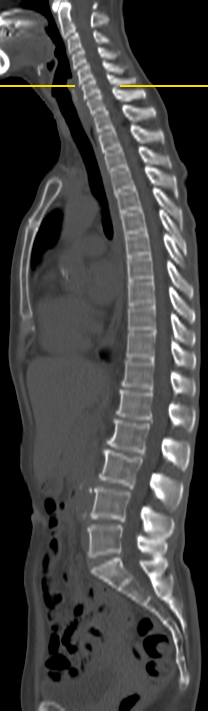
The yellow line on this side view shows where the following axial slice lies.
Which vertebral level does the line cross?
The slice is at C6.
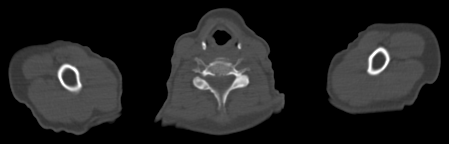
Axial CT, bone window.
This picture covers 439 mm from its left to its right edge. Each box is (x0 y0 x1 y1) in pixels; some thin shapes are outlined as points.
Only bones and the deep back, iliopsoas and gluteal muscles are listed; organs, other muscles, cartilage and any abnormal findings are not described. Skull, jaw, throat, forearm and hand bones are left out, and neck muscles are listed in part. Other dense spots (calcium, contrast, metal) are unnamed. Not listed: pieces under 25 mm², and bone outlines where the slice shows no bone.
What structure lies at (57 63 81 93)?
Right humerus.
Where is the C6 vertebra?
Outline 196,57 206,65 216,60 233,65 241,59 235,69 249,68 242,73 249,82 231,89 220,110 216,96 209,89 199,89 194,83 209,83 222,94 236,76 233,73 202,75 194,72 194,68 205,69 202,64 197,64.
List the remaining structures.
Right deep back muscles (part): (190 96 212 113)
Left humerus: (367 46 390 76)
Part of C7: (193 77 207 84)
Left deep back muscles (part): (228 94 249 113)